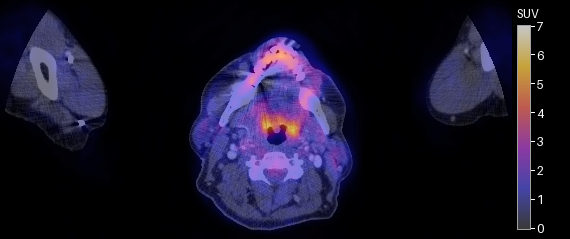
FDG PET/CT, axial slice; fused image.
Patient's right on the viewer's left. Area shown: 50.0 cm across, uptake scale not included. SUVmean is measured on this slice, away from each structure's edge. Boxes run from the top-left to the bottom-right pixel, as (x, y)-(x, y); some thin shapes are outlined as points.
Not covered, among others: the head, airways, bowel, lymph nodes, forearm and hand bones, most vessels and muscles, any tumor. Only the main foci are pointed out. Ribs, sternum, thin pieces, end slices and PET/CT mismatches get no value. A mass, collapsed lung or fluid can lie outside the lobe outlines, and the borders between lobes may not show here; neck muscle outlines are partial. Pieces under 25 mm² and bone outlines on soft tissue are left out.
Level of the middle cervical spine.
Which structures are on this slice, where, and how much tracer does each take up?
[{"structure": "left humerus", "location": "(481, 48)-(493, 71)"}, {"structure": "right humerus", "location": "(30, 46)-(57, 100)", "uptake": "SUVmean 0.4"}, {"structure": "cervical vertebra", "location": "(246, 153)-(302, 184)", "uptake": "SUVmean 2.2"}]
There is a focus of increased uptake at the level of the middle of the neck, near the midline, in front of the spine (peak SUV 5.8 in this picture), at (259, 112)-(301, 138). A focus of increased uptake lies at the level of the middle of the neck, over 4 cm in front of the spine, near the midline, at (261, 47)-(299, 69); peak SUV 4.8 in this picture. Focal uptake at the level of the middle of the neck, over 4 cm in front of the spine, at (248, 72)-(257, 84): peak SUV 3.8 in this picture. A focus of increased uptake lies at the level of the middle of the neck, over 4 cm in front of the spine, left of the midline, at (300, 89)-(312, 107); peak SUV 3.5 in this picture.